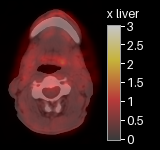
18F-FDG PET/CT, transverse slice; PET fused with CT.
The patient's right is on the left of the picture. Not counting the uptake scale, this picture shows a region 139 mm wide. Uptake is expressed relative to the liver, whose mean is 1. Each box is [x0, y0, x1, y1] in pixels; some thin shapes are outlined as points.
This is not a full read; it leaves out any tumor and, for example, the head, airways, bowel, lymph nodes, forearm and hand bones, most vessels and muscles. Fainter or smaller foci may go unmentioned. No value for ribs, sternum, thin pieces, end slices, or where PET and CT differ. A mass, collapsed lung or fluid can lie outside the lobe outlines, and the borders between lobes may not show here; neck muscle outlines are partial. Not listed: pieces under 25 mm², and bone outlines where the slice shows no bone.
Level of the upper cervical spine.
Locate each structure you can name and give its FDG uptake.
Cervical vertebra: [32, 76, 69, 101]; mean uptake 0.7 times the liver's